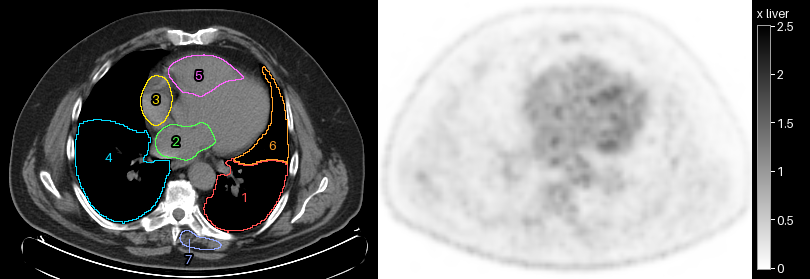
FDG PET/CT, axial slice; CT on the left, PET in inverted gray scale on the right.
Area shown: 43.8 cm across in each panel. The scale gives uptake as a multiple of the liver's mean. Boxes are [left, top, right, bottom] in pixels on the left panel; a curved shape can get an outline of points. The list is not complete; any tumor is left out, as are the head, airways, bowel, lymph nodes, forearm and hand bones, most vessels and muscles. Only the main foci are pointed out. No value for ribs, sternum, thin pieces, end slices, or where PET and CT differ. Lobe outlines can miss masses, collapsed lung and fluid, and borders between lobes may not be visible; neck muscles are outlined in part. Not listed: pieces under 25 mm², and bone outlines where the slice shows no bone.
The slice passes through the chest.
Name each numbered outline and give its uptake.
1: left lower lobe, mean uptake 0.3 times the liver's
2: left atrium, mean uptake 0.8 times the liver's
3: right atrium, mean uptake 0.8 times the liver's
4: right lower lobe, mean uptake 0.3 times the liver's
5: right ventricle, mean uptake 0.7 times the liver's
6: left upper lobe, mean uptake 0.2 times the liver's
7: left deep back muscles, mean uptake 0.3 times the liver's
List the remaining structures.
Right middle lobe: [79, 50, 162, 131]; mean uptake 0.2 times the liver's
Myocardium: outline 242,79 258,85 265,93 268,101 267,120 261,132 247,146 234,152 223,152 217,148 217,142 226,143 242,137 256,120 258,103 247,89 235,91 216,106 209,105 201,98 226,82; mean uptake 1.0 times the liver's
Left ventricle: [195, 90, 257, 142]; mean uptake 0.9 times the liver's
Aorta: [188, 162, 215, 189] and [172, 101, 188, 118]; mean uptake 0.8 times the liver's
Right deep back muscles: [134, 227, 170, 246]; mean uptake 0.3 times the liver's
Left scapula: [292, 178, 327, 221]
Right scapula: [41, 172, 59, 196]
Sternum: [177, 32, 203, 44]
Vertebrae (parts of two levels): [146, 181, 204, 235] and [172, 227, 179, 239]
Right ribs: [93, 63, 107, 82] and [72, 99, 80, 120] and [67, 139, 73, 160] and outline 75,186 97,215 116,225 142,220 161,204 163,210 139,227 108,228 86,210 76,194
Left ribs: [286, 102, 293, 131] and [290, 155, 297, 175] and outline 284,195 287,195 287,197 280,212 265,229 257,233 263,227 and outline 196,207 202,217 212,227 228,234 229,238 209,235 195,216